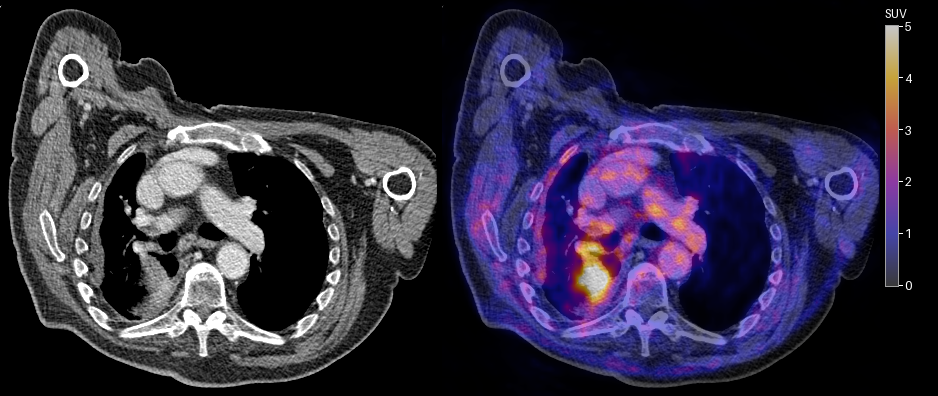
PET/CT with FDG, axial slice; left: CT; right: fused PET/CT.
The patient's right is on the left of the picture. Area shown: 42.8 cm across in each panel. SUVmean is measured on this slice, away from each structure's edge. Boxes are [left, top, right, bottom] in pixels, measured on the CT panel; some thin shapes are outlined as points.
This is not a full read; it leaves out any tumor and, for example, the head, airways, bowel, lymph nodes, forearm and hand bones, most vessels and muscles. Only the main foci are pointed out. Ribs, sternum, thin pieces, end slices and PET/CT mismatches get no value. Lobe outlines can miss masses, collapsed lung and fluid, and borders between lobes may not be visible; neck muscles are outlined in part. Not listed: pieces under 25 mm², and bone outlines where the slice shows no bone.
The slice passes through the chest.
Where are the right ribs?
At [118, 147, 134, 163] and [89, 184, 100, 200] and [81, 213, 91, 229] and [77, 239, 86, 253] and [75, 259, 86, 275] and [80, 284, 91, 301] and [90, 307, 109, 329] and [123, 318, 162, 337].
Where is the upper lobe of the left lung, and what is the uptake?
At [229, 153, 326, 263]; mean SUV 0.7.
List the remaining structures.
Lower lobe of the left lung: [238, 245, 325, 329]; mean SUV 0.3
Lower lobe of the right lung: [100, 258, 132, 317]
Left paraspinal muscles: [209, 335, 248, 357]; mean SUV 0.6
Right scapula: [40, 211, 64, 260]; mean SUV 1.4
Vertebrae (parts of three levels): [187, 262, 216, 274] and [183, 273, 225, 306] and [169, 310, 199, 335] and [207, 311, 237, 340] and outline 190,321 206,327 210,324 216,324 209,328 206,335 206,355 200,355 198,331 193,324 190,324; mean SUV 1.2
Right paraspinal muscles: [154, 331, 196, 354]; mean SUV 0.7
Upper lobe of the right lung: [103, 154, 143, 260]; mean SUV 0.9
Right humerus: [58, 53, 88, 86]; mean SUV 0.5
Pulmonary artery: [201, 187, 262, 249] and [155, 210, 180, 230]; mean SUV 2.5
Aorta: [158, 162, 203, 195] and [217, 242, 248, 278]; mean SUV 2.1
Sternum: [182, 127, 246, 150]
Left humerus: [383, 167, 415, 199]; mean SUV 0.8
Left ribs: [295, 161, 313, 180] and [321, 198, 333, 215] and [327, 225, 339, 240] and [329, 248, 339, 263] and [327, 270, 339, 283] and [317, 288, 333, 309] and [292, 315, 316, 337] and [236, 319, 280, 343]
Focal uptake in the chest, right of the midline, at [136, 264, 165, 297]: peak above the display maximum of SUV 5. Focal uptake in the chest, right of the midline, at [145, 246, 155, 252]: SUV up to 4.8 here.